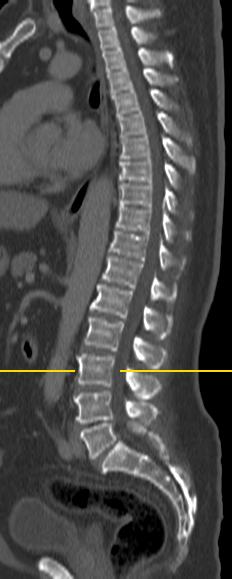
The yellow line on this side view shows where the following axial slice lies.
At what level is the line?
The slice is at L3.
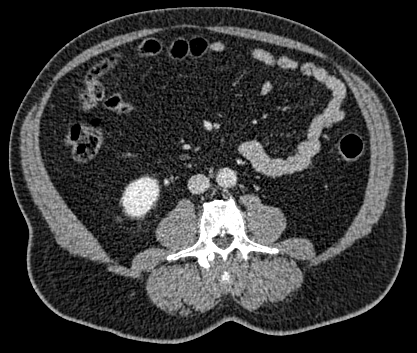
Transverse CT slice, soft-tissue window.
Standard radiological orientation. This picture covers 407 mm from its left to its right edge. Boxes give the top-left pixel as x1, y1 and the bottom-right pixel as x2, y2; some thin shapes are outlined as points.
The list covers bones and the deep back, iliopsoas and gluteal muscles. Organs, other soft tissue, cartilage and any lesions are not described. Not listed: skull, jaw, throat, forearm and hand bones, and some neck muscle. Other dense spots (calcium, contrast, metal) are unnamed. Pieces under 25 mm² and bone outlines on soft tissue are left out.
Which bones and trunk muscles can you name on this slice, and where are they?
Labeled structures:
- L3: outline 215,200 233,201 247,239 276,251 249,250 246,253 234,247 223,257 218,251 211,250 205,255 207,267 199,262 196,254 168,259 169,255 191,248 200,239 205,203
- Left paraspinal muscles: x1=232 y1=255 x2=296 y2=307
- Right paraspinal muscles: x1=151 y1=261 x2=221 y2=310
- Left psoas muscle: x1=243 y1=195 x2=282 y2=240
- Right psoas muscle: x1=157 y1=201 x2=196 y2=247